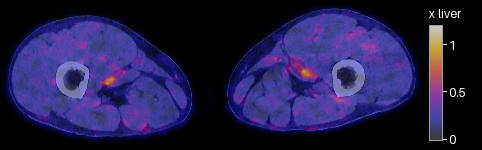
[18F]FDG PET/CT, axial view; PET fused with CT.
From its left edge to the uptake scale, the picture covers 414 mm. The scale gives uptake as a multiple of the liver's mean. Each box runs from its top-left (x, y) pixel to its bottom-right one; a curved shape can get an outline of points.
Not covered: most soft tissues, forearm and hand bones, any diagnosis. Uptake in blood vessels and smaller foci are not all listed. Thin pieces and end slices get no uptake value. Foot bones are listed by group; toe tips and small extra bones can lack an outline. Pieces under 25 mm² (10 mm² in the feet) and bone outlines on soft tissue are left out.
Thighs.
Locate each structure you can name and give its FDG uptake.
| Structure | Location | Uptake |
|---|---|---|
| left femur | (332, 58) to (365, 95) | mean uptake 0.1 times the liver's |
| right femur | (56, 59) to (88, 98) | mean uptake 0.1 times the liver's |